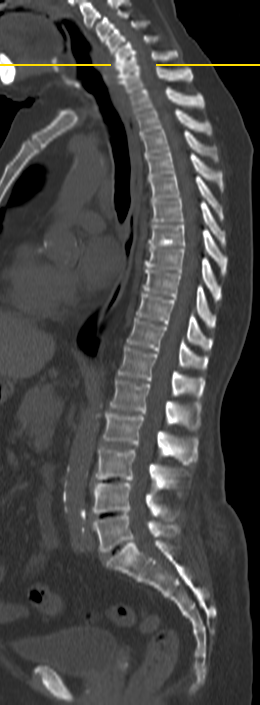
Sagittal CT along the spine; the yellow line, broken over the vertebra, marks the level of the next picture.
The line crosses the C6 vertebral body.
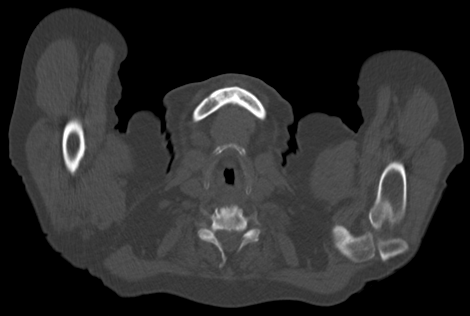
Axial CT, bone window.
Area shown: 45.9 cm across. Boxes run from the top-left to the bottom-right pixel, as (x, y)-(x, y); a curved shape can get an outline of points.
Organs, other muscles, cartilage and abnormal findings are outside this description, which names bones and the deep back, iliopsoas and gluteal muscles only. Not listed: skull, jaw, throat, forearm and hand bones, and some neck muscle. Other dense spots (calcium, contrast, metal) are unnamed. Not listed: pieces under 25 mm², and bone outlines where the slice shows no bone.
On this slice:
C6: (201, 206)-(259, 229) and (198, 234)-(225, 266) and (238, 238)-(257, 249)
Part of C7: (244, 229)-(260, 237) and (198, 229)-(211, 234)
Left clavicle: (331, 226)-(374, 260)
Left humerus: (369, 160)-(406, 232)
Right humerus: (63, 117)-(84, 175)
Left scapula: (372, 231)-(407, 261)
Left paraspinal muscles (part): (238, 246)-(271, 274)
Right paraspinal muscles (part): (181, 244)-(217, 271)